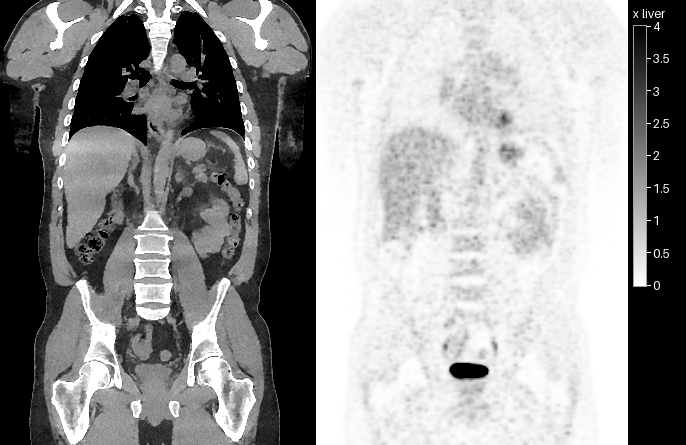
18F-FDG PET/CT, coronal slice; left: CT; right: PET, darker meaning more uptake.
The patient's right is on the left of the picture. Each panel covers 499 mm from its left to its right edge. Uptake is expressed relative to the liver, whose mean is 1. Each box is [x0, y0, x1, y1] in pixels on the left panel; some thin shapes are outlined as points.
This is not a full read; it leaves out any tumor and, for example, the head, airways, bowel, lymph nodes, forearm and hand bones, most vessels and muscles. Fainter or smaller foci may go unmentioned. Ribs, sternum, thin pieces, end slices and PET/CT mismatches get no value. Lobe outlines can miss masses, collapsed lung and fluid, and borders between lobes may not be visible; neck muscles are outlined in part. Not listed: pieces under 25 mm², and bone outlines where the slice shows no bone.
The plane lies in the middle of the trunk.
Anatomy and uptake:
Left adrenal gland: [175, 165, 184, 183]
Right adrenal gland: [128, 154, 137, 173]
Urinary bladder: [135, 364, 170, 378]; peak over 4 x liver, where the scale ends
Liver: [63, 125, 137, 246]; here 1.0 times the whole liver's mean
Left lower lobe: [182, 114, 244, 135]; mean uptake 0.3 times the liver's
Right lower lobe: [69, 102, 146, 143]; mean uptake 0.3 times the liver's
Right middle lobe: [74, 90, 127, 111]; mean uptake 0.2 times the liver's
Left upper lobe: [174, 10, 242, 121]; mean uptake 0.3 times the liver's
Right upper lobe: [77, 12, 148, 90]; mean uptake 0.2 times the liver's
Pancreas: [194, 169, 207, 181]; mean uptake 0.3 times the liver's
Spleen: outline 212,130 223,131 237,144 247,172 247,179 244,183 238,183 235,179 236,157 233,150 223,139 211,133
Stomach: [175, 136, 207, 160]; mean uptake 1.2 times the liver's; within 1 cm of its outline or inside it: peak uptake 2.4 times the liver's mean
Left atrium: [143, 94, 173, 118]; mean uptake 1.0 times the liver's
Aorta: [152, 131, 172, 201] and [170, 54, 185, 73]; mean uptake 0.8 times the liver's
Portal and splenic vein: [192, 165, 204, 171]
Pulmonary artery: [180, 71, 194, 80] and [127, 86, 142, 94]; mean uptake 0.8 times the liver's
Left gluteus medius: [223, 289, 258, 373]; mean uptake 0.2 times the liver's
Right gluteus medius: [47, 287, 79, 381]; mean uptake 0.2 times the liver's
Left gluteus minimus: outline 219,315 223,317 229,350 239,367 240,374 235,373 220,348 218,336 216,335 216,320; mean uptake 0.3 times the liver's
Right gluteus minimus: outline 83,320 87,322 90,330 88,346 78,368 74,373 62,380 61,377 71,368 76,358 77,344 80,339 80,326; mean uptake 0.3 times the liver's
Left iliopsoas: [171, 231, 215, 326]; mean uptake 0.2 times the liver's
Right iliopsoas: [91, 227, 134, 321]; mean uptake 0.2 times the liver's
Left ilium and acetabulum: outline 222,277 226,277 229,280 229,284 217,312 214,328 216,341 223,359 212,358 205,363 194,364 193,375 195,380 192,385 189,385 187,376 194,326 206,318 215,303; mean uptake 0.4 times the liver's
Left inferior pubic (ischiopubic) ramus: [168, 400, 179, 415]; mean uptake 0.5 times the liver's
Right ilium and acetabulum: outline 77,280 84,280 92,313 98,319 112,326 114,334 112,348 118,365 120,386 117,386 114,381 110,384 113,378 111,370 107,370 99,364 86,363 84,360 91,340 91,324 83,308 79,289 75,284; mean uptake 0.4 times the liver's
Right inferior pubic (ischiopubic) ramus: [131, 400, 140, 415]; mean uptake 0.4 times the liver's
Sacrum: [135, 307, 168, 318]; mean uptake 0.6 times the liver's
Left femur: [198, 356, 254, 441]; mean uptake 0.1 times the liver's
Right femur: [51, 360, 109, 444]; mean uptake 0.1 times the liver's
Left scapula: outline 260,0 270,0 271,4 271,8 263,17 259,29 260,35 267,41 263,48 257,48 255,30 239,16 254,19 261,10; mean uptake 0.3 times the liver's
Right scapula: outline 52,1 57,1 56,11 60,19 65,21 76,19 62,31 62,44 59,48 51,48 49,45 49,41 57,34 56,27 46,11 47,5; mean uptake 0.3 times the liver's
Vertebrae (parts of 9 levels): [143, 0, 148, 3] and [166, 0, 172, 1] and [146, 2, 171, 21] and [149, 22, 170, 36] and [151, 37, 167, 51] and [152, 52, 165, 66] and [138, 210, 167, 228] and [135, 232, 171, 253] and [133, 259, 169, 276] and [133, 282, 171, 303]; mean uptake 0.7 times the liver's
Right ribs: outline 124,0 132,0 131,3 127,5 119,14 113,18 113,14 and [135, 5, 144, 11] and [144, 21, 148, 28] and [91, 31, 101, 43] and [80, 57, 87, 65] and [73, 80, 79, 90] and [68, 99, 74, 109] and [63, 115, 70, 125] and [62, 132, 67, 145] and [59, 155, 64, 165] and [58, 179, 62, 189]
Left ribs: outline 185,0 195,1 199,5 199,8 203,10 206,16 200,14 and [172, 5, 181, 11] and [171, 21, 174, 28] and [214, 31, 224, 41] and [230, 57, 235, 68] and [236, 81, 241, 91] and [240, 102, 246, 114] and [244, 121, 250, 131] and [244, 139, 250, 149] and [249, 157, 253, 168] and [249, 179, 253, 189] and [247, 209, 250, 215]